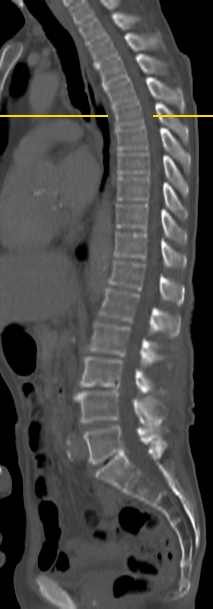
The yellow line on this side view shows where the following axial slice lies.
The line runs through the body of T6.
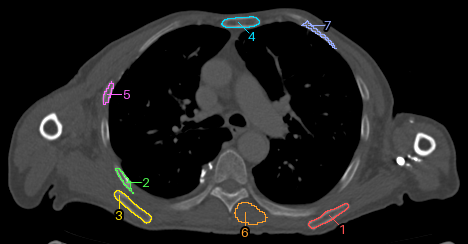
CT, axial slice, bone window.
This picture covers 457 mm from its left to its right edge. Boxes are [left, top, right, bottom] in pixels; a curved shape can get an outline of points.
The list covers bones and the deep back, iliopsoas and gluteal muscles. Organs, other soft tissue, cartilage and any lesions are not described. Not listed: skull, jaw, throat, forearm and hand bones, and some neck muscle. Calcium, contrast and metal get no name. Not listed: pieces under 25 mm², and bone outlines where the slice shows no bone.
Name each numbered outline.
1: left scapula
2: right 6th rib
3: right scapula
4: sternum
5: right 4th rib
6: left deep back muscles
7: left 3rd rib
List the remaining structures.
T6 vertebra: [214, 149, 247, 184] and [211, 189, 248, 210]
Left 4th rib: [357, 77, 368, 99]
Left 5th rib: [362, 117, 368, 139]
Left 6th rib: [340, 160, 357, 190]
Left 7th rib: outline 248,183 256,196 273,206 277,205 295,211 310,211 310,213 296,216 272,213 250,193
Right 3rd rib: [140, 23, 176, 51]
Right 5th rib: [101, 120, 108, 145]
Right 7th rib: [171, 188, 210, 209]
Left humerus: [413, 132, 435, 157]
Right humerus: [39, 112, 62, 140]
Right deep back muscles: [194, 200, 225, 221]